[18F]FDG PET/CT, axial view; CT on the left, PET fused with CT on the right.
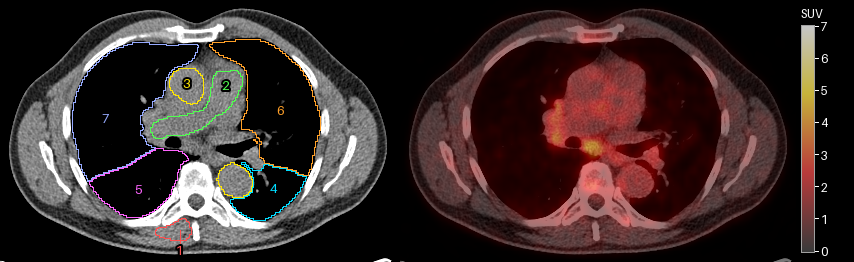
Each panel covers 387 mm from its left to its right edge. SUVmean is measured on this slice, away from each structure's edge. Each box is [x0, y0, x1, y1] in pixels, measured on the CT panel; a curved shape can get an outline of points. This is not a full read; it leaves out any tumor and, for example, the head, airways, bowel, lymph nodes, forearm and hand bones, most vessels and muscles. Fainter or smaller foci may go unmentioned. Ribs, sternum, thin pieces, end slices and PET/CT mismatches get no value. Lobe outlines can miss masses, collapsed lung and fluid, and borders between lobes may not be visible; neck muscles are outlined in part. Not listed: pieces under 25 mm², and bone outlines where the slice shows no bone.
Chest.
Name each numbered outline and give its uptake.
1: right deep back muscles, SUVmean about 0.8
2: pulmonary artery, SUVmean about 1.7
3: aorta, SUVmean about 1.6
4: left lower lobe, SUVmean about 0.7
5: right lower lobe, SUVmean about 0.8
6: left upper lobe, SUVmean about 0.6
7: right upper lobe, SUVmean about 0.5
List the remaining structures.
Right ventricular outflow tract at its junction with the pulmonary artery: [216, 65, 235, 70]
Left deep back muscles: [201, 219, 238, 240]; SUVmean about 0.8
Left scapula: outline 351,136 355,138 355,147 348,163 337,178 324,189 325,185 337,174
Right scapula: outline 41,142 50,148 54,168 68,188 69,193 57,182 54,174 48,168 41,153
Sternum: [177, 27, 217, 42]
Vertebrae (parts of two levels): [163, 162, 228, 224] and [192, 221, 198, 240]; SUVmean about 1.9
Right ribs: [84, 42, 118, 72] and [62, 107, 69, 140] and [70, 161, 86, 192] and outline 175,188 178,198 167,208 158,224 129,223 135,219 145,218 156,211 169,199
Left ribs: [293, 58, 317, 87] and [321, 110, 328, 135] and [301, 159, 320, 200] and outline 218,190 235,211 263,224 262,226 255,228 233,225 224,208 214,198
There is a focus of increased uptake in the chest, near the midline, next to the right lower lobe and the pulmonary artery (peak SUV 4.3 in this picture), at [181, 138, 211, 159]. There is a focus of increased uptake in the chest, right of the midline, next to the right upper lobe and the pulmonary artery (peak SUV 3.4 in this picture), at [149, 101, 162, 121]. Focal uptake in the chest, right of the midline, next to the right lower lobe and the right upper lobe, at [152, 143, 162, 145]: peak SUV 3.0 in this picture. There is a focus of increased uptake in the chest, left of the midline (peak SUV 2.6 in this picture), at [213, 154, 218, 160].